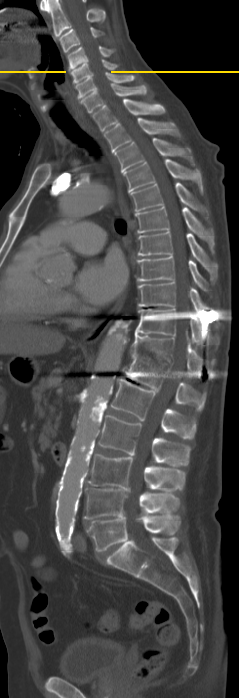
The yellow line on this side view shows where the following axial slice lies.
Level: C5.
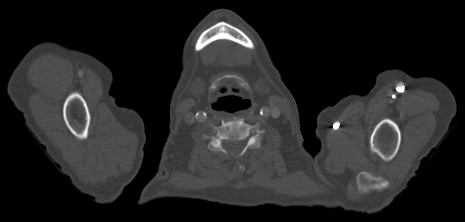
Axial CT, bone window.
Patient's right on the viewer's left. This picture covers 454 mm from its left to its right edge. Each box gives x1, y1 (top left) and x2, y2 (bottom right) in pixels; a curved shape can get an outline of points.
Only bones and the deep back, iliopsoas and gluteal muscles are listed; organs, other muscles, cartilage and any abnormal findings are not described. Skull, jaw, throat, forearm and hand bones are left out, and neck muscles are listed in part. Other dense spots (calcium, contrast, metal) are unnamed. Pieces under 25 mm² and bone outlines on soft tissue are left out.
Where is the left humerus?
At x1=370 y1=117 x2=400 y2=161.
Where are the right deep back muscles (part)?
At x1=207 y1=164 x2=224 y2=178.
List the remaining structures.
Part of C6: x1=237 y1=135 x2=262 y2=157
C5 vertebra: x1=212 y1=118 x2=262 y2=140 and x1=207 y1=141 x2=225 y2=151
Left scapula: x1=357 y1=171 x2=388 y2=192
Left deep back muscles (part): x1=247 y1=158 x2=266 y2=179
Right humerus: x1=63 y1=91 x2=90 y2=139